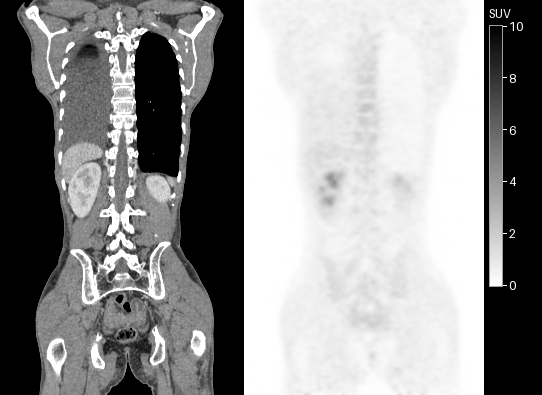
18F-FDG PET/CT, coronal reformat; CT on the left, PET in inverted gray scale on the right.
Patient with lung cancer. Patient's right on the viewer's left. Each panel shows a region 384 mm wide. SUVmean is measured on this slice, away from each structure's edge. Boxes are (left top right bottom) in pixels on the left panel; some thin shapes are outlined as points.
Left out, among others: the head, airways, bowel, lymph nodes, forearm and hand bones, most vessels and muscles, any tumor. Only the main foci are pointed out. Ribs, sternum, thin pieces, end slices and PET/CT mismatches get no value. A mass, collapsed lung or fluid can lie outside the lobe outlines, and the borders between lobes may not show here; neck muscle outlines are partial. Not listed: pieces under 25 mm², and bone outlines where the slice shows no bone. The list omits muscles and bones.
The plane lies in the back part of the trunk.
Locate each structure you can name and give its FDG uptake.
The left kidney is at (146 174 169 199), SUVmean about 1.7, above the liver. The right kidney is at (68 162 100 216), SUVmean about 1.7, above the liver. The liver is at (63 144 100 178), SUVmean about 1.3. The left lower lobe is at (135 76 180 175), SUVmean about 0.4, well below the liver. The right lower lobe is at (66 49 107 115), SUVmean about 0.8, below the liver. The right middle lobe is at (66 111 106 145), SUVmean about 0.9, below the liver. Left upper lobe, (135 32 180 105), SUVmean about 0.3, well below the liver. Right upper lobe at outline 85,44 91,44 95,46 98,49 98,51 85,48 82,49 74,58 80,47.
Increased uptake in or close to the right kidney lies at (85 176 87 178) and (88 181 90 183); brightest of these: peak SUV 4.3 in this picture.